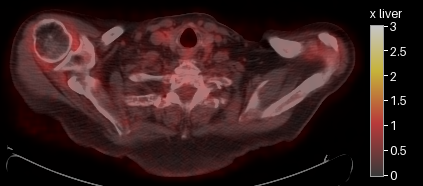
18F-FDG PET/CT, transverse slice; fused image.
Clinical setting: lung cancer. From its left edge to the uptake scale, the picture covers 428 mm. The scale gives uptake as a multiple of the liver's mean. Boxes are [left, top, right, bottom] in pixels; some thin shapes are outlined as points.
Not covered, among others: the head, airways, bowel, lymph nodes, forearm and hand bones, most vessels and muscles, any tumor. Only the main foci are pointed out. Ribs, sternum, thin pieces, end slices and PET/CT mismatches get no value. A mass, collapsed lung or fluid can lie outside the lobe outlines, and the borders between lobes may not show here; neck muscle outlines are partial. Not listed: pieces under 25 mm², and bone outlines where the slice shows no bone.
Lower neck and top of the chest.
Left thyroid lobe at [203, 34, 213, 47]. Right thyroid lobe: [168, 34, 175, 50]. The left deep back muscles are at [191, 105, 213, 129], mean uptake 0.3 times the liver's. The right deep back muscles are at [154, 105, 180, 129], mean uptake 0.3 times the liver's. The left clavicle is at [271, 39, 304, 57], mean uptake 0.3 times the liver's. Right clavicle: [102, 28, 121, 43]. Right humerus [33, 19, 71, 62]: mean uptake 0.2 times the liver's. Left scapula, outline 322,34 332,37 337,46 337,61 326,79 291,106 275,114 262,115 263,111 308,77 324,69 325,64 318,50 and [245, 87, 260, 115], mean uptake 0.5 times the liver's. Right scapula outline 82,36 91,43 94,50 94,62 86,71 90,78 98,82 96,90 92,92 96,93 96,97 104,95 99,98 102,103 100,104 114,117 119,132 87,97 68,85 68,79 75,73 73,70 55,69 70,50 78,48: mean uptake 0.4 times the liver's. Vertebrae (parts of three levels) at [174, 61, 199, 75] and outline 174,75 198,77 205,84 215,82 220,88 210,91 187,111 172,101 177,99 181,103 190,102 197,88 190,83 172,88 and [156, 93, 177, 107] and [204, 98, 217, 107]. Right ribs: [130, 74, 165, 81] and [126, 95, 158, 105]. The left rib is at [220, 78, 231, 84].